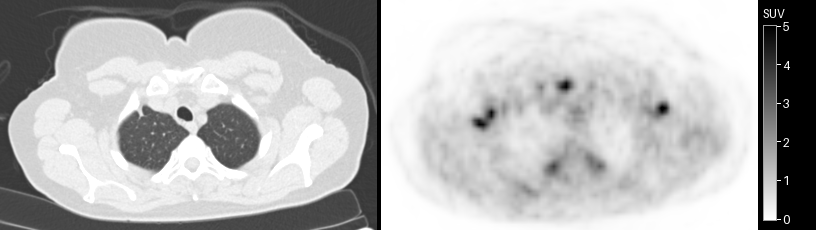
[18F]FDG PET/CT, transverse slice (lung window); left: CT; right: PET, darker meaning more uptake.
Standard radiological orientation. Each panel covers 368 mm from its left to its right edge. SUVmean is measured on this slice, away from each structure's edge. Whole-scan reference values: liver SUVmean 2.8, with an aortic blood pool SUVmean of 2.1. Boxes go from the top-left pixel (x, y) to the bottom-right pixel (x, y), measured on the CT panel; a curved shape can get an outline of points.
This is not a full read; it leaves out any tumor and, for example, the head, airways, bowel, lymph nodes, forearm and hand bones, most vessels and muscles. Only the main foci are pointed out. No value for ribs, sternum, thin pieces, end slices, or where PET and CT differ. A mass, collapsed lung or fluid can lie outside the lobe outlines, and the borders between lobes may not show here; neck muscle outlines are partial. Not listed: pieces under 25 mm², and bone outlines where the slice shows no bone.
Thoracic level.
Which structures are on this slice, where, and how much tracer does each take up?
Left upper lobe (197, 103) to (259, 168): SUVmean 0.6, well below the liver. Right upper lobe (118, 106) to (188, 171): SUVmean 0.7, well below the liver. The left deep back muscles are at (198, 175) to (225, 194), SUVmean 1.1. The right deep back muscles are at (161, 177) to (190, 197), SUVmean 1.2. The left clavicle is at (201, 74) to (228, 93), SUVmean 1.4. Right clavicle (146, 75) to (168, 95): SUVmean 1.7. Left scapula, outline (311, 124) (319, 125) (323, 131) (307, 148) (311, 182) (306, 185) (303, 172) (296, 163) (275, 168), SUVmean 1.3. Right scapula at outline (62, 145) (74, 146) (83, 167) (96, 179) (127, 186) (135, 199) (132, 201) (122, 186) (101, 184) (95, 189) (93, 200) (86, 200) (88, 180) (77, 160) (60, 151). Sternum at (162, 68) to (203, 82). Vertebra at outline (189, 137) (204, 144) (204, 159) (219, 170) (222, 179) (208, 171) (201, 171) (194, 177) (180, 172) (163, 182) (166, 173) (178, 163) (178, 147). The right ribs are at (118, 93) to (137, 122) and (112, 150) to (127, 168) and (152, 152) to (176, 181). Left ribs at (232, 97) to (257, 119) and (260, 132) to (270, 156) and (207, 152) to (245, 177).
A focus of increased uptake lies in the chest, left of the midline, at (278, 105) to (285, 112); peak above SUV 5, the top of the scale. There is a focus of increased uptake in the chest, right of the midline (peak SUV 4.9 in this picture), at (95, 120) to (104, 126).